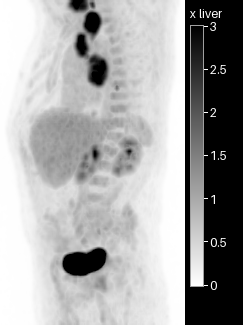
FDG PET of the trunk, maximum intensity projection, seen from 60° left of the front (left anterior oblique), from the shoulders to the upper thighs; darker means more uptake.
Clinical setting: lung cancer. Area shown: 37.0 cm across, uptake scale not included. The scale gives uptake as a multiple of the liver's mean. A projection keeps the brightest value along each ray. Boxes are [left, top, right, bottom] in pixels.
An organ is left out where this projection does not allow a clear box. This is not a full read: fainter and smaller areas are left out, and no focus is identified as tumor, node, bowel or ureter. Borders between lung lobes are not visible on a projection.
[{"structure": "liver", "location": "[28, 109, 111, 188]", "uptake": "projected value about 1.1 x the liver's mean"}, {"structure": "spleen", "location": "[118, 113, 154, 150]", "uptake": "projected value about 0.7 x the liver's mean"}, {"structure": "left kidney", "location": "[108, 129, 143, 178]", "uptake": "peak uptake 2.9 times the liver's mean"}, {"structure": "right kidney", "location": "[74, 137, 106, 185]", "uptake": "peak above 3 times the liver's mean, the top of the scale"}, {"structure": "urinary bladder", "location": "[60, 247, 108, 278]", "uptake": "peak above 3 times the liver's mean, the top of the scale"}]
Increased uptake in the chest, near the midline covers [73, 9, 108, 88] (peak above 3 times the liver's mean, the top of the scale). There is a focus of increased uptake in the lower neck, right of the midline (peak above 3 times the liver's mean, the top of the scale), at [67, 0, 89, 13]. A focus of increased uptake lies in the lower neck, left of the midline, at [89, 0, 96, 9]; peak uptake 2.5 times the liver's mean.